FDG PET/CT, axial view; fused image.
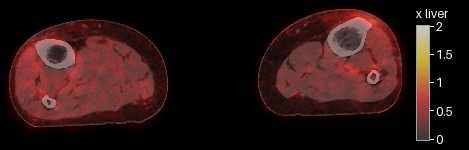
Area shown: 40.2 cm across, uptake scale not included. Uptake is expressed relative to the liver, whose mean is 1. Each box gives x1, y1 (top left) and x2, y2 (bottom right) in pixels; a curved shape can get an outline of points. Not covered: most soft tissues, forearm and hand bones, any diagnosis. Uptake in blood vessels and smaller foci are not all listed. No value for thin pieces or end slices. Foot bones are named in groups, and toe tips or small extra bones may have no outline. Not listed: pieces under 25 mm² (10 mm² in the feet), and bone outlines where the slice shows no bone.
The slice passes through the lower legs.
Left fibula: x1=367 y1=70 x2=380 y2=83. The right fibula is at x1=41 y1=96 x2=56 y2=107. Left tibia, x1=327 y1=16 x2=371 y2=57, mean uptake 0.1 times the liver's. Right tibia x1=35 y1=38 x2=76 y2=67: mean uptake 0.1 times the liver's.
Focal uptake in the left lower leg, next to the left tibia, at x1=367 y1=19 x2=376 y2=25: peak uptake 0.9 times the liver's mean. A blood vessel, other physiologic uptake, inflammation or a lesion can look like this.